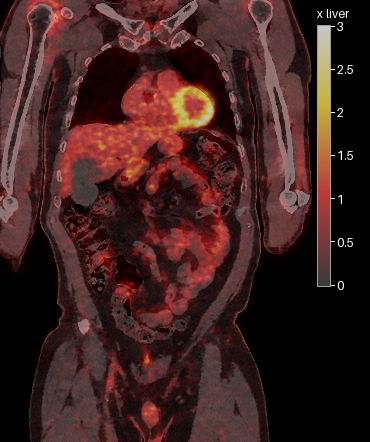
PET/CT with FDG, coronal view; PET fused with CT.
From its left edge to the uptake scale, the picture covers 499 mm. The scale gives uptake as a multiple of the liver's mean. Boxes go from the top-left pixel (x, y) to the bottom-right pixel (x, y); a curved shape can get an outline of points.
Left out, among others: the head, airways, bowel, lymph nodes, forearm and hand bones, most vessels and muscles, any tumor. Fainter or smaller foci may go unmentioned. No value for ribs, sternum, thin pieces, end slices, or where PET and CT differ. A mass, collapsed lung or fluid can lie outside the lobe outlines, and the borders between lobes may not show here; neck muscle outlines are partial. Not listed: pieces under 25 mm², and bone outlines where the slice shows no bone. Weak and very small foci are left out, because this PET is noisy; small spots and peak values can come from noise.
The plane lies in the front part of the trunk.
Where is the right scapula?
At (61, 6) to (72, 16).
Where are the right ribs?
At (119, 36) to (135, 50) and (101, 44) to (109, 50) and (84, 57) to (91, 65) and (75, 76) to (81, 84) and (71, 96) to (76, 104) and (65, 115) to (70, 126) and (60, 142) to (64, 153) and (57, 170) to (60, 180) and (54, 196) to (59, 206).
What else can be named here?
Stomach: (157, 132) to (182, 153) and (121, 159) to (148, 180); mean uptake 1.2 times the liver's
Right middle lobe: (70, 85) to (128, 125); mean uptake 0.2 times the liver's
Sternum: (142, 31) to (149, 41) and (136, 40) to (139, 48) and (154, 31) to (157, 34)
Right external iliac or femoral artery: (107, 363) to (114, 389)
Right humerus: outline (42, 1) (48, 2) (50, 8) (55, 12) (56, 19) (48, 27) (43, 37) (41, 65) (36, 77) (36, 83) (29, 96) (22, 133) (20, 134) (20, 141) (15, 154) (11, 195) (17, 205) (13, 210) (4, 208) (2, 205) (2, 197) (5, 193) (1, 181) (2, 152) (4, 151) (4, 140) (9, 128) (16, 95) (18, 94) (18, 87) (21, 83) (21, 75) (23, 74) (23, 66) (29, 45) (30, 25) (27, 14) (32, 6); mean uptake 0.2 times the liver's
Left humerus: outline (250, 0) (268, 0) (272, 5) (270, 19) (265, 24) (265, 41) (274, 65) (277, 83) (282, 91) (282, 98) (284, 99) (288, 117) (294, 169) (294, 179) (291, 181) (289, 188) (296, 194) (294, 203) (290, 204) (283, 205) (280, 199) (281, 192) (285, 189) (285, 167) (283, 166) (280, 146) (278, 145) (271, 97) (266, 86) (264, 46) (257, 22) (250, 13); mean uptake 0.2 times the liver's
Liver: (62, 122) to (167, 196); here 0.9 times the whole liver's mean
Right iliopsoas: (88, 335) to (104, 380); mean uptake 0.2 times the liver's
Left ventricle: (178, 90) to (207, 123); mean uptake 1.4 times the liver's
Right atrium: (120, 82) to (147, 123); mean uptake 0.9 times the liver's
Gallbladder: (73, 186) to (93, 204); mean uptake 0.1 times the liver's
Right ilium: (79, 320) to (88, 332)
Right upper lobe: (79, 46) to (139, 86); mean uptake 0.2 times the liver's
Left clavicle: (161, 0) to (196, 31); mean uptake 0.2 times the liver's
Aorta: (143, 81) to (150, 89)
Left upper lobe: outline (184, 42) (193, 42) (200, 49) (206, 51) (216, 62) (223, 76) (224, 89) (228, 94) (235, 135) (229, 135) (218, 124) (213, 102) (207, 92) (190, 83) (166, 54) (168, 50) (178, 49); mean uptake 0.2 times the liver's
Right ventricle: (146, 77) to (179, 130); mean uptake 1.0 times the liver's
Myocardium: (168, 85) to (213, 128); mean uptake 2.0 times the liver's
Right clavicle: outline (98, 2) (104, 2) (111, 6) (121, 16) (129, 17) (133, 20) (141, 20) (142, 23) (137, 34) (127, 30) (120, 20) (98, 9) (96, 6); mean uptake 0.2 times the liver's
Left ribs: (171, 30) to (189, 46) and (195, 40) to (203, 45) and (212, 54) to (218, 61) and (222, 71) to (228, 80) and (229, 92) to (234, 101) and (235, 114) to (238, 126) and (237, 144) to (243, 156) and (241, 180) to (246, 190)
Pulmonary artery: (157, 70) to (172, 76)